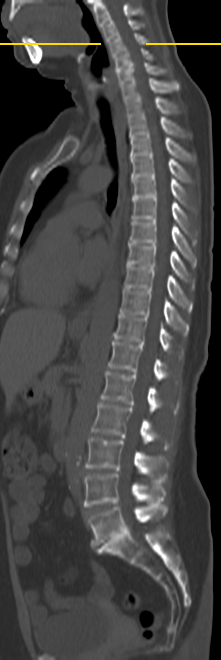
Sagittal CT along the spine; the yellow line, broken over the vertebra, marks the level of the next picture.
The line crosses the C4 vertebral body.
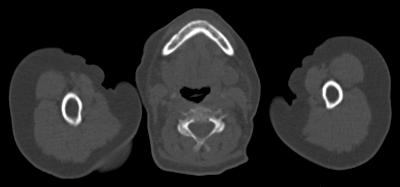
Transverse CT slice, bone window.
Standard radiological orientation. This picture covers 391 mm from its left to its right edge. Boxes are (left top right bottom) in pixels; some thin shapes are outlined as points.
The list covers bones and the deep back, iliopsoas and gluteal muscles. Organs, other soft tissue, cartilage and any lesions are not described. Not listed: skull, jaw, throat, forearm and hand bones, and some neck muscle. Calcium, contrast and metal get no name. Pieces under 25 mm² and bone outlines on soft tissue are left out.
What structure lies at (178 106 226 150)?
C4 vertebra.
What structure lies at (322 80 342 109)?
Left humerus.
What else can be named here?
Right humerus: (61 91 82 126)